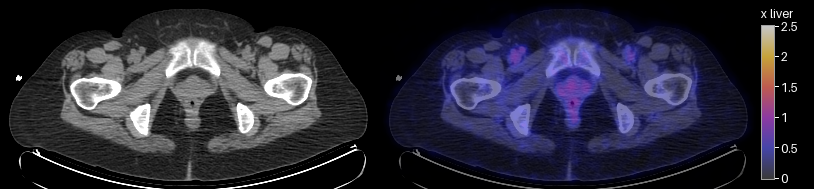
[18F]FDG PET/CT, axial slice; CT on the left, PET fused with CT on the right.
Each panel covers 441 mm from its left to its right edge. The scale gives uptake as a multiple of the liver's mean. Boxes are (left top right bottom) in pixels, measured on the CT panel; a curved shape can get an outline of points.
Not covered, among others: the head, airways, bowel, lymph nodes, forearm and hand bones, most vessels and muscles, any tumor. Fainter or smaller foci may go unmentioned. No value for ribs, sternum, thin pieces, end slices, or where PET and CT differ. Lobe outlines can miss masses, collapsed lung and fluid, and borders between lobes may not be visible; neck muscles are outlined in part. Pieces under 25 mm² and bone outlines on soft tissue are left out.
The slice passes through the pelvis.
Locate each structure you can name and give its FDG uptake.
The left gluteus maximus is at outline 310,104 315,106 317,115 302,128 259,147 219,153 211,150 210,143 216,138 256,134 276,117, mean uptake 0.2 times the liver's. The right gluteus maximus is at outline 68,108 86,117 111,121 135,137 166,139 173,147 169,152 150,152 122,145 70,123 65,118, mean uptake 0.3 times the liver's. Left iliopsoas, (259 57 277 74), mean uptake 0.2 times the liver's. Right iliopsoas, (103 56 123 75), mean uptake 0.3 times the liver's. Left pubic bone, (193 41 219 75), mean uptake 0.5 times the liver's. Left ischium, (237 103 253 133), mean uptake 0.4 times the liver's. Right pubic bone (165 42 190 76): mean uptake 0.6 times the liver's. The right ischium is at (130 104 149 135), mean uptake 0.4 times the liver's. The left femur is at (264 73 311 104), mean uptake 0.2 times the liver's. Right femur, (71 77 121 109), mean uptake 0.3 times the liver's.